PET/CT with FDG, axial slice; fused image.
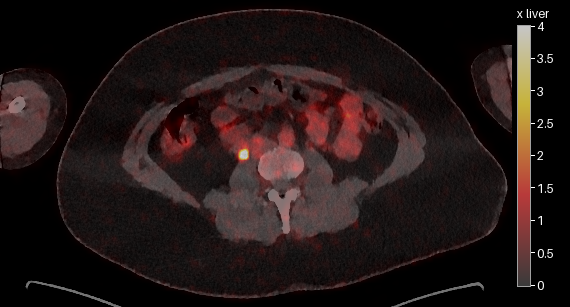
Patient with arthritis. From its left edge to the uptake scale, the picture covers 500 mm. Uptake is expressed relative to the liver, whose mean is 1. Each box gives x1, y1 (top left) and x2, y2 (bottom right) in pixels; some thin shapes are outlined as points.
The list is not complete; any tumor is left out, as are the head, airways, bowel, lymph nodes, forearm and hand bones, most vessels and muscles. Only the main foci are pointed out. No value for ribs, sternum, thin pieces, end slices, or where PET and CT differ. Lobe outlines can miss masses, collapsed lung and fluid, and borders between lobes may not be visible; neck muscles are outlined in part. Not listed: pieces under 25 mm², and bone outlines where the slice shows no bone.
Abdominal level.
| Structure | Location | Uptake |
|---|---|---|
| aorta | x1=278 y1=128 x2=294 y2=146 | mean uptake 1.0 times the liver's |
| inferior vena cava | x1=262 y1=139 x2=272 y2=147 | - |
| left deep back muscles | x1=292 y1=194 x2=354 y2=234 | mean uptake 0.2 times the liver's |
| right deep back muscles | x1=218 y1=202 x2=279 y2=239 | mean uptake 0.2 times the liver's |
| left psoas | x1=304 y1=149 x2=331 y2=184 | mean uptake 0.2 times the liver's |
| right psoas | x1=231 y1=155 x2=256 y2=190 | mean uptake 0.1 times the liver's |
| vertebra | x1=258 y1=147 x2=303 y2=179 and outline 292,190 297,194 297,198 289,203 287,210 289,230 285,233 282,229 281,213 275,203 270,201 269,193 274,191 279,199 284,200 288,191 | - |
There is also increased uptake at x1=238 y1=148 x2=248 y2=159 (peak above 4 times the liver's mean, the top of the scale).